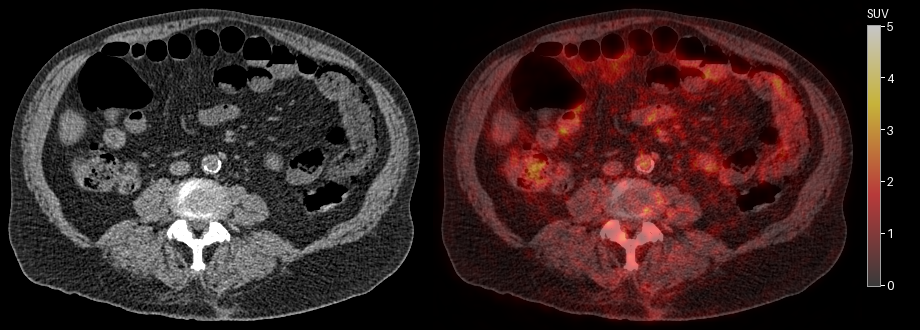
PET/CT with FDG, transverse slice; CT on the left, PET fused with CT on the right.
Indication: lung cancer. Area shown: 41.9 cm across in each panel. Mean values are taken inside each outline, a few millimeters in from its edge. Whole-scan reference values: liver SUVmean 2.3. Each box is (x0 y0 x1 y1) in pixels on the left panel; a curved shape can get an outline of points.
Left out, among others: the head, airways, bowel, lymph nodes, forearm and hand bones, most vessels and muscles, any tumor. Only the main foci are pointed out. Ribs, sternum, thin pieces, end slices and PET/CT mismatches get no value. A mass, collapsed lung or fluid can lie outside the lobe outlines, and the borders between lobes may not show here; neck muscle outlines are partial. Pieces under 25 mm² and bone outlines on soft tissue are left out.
Abdomen.
Liver: (60 110 84 143). The aorta is at (202 155 221 172), mean SUV 2.2, similar to the liver. IVC (169 161 190 174): mean SUV 1.3, below the liver. The left paraspinal muscles are at (206 238 272 289), mean SUV 0.9. Right paraspinal muscles, (112 234 190 285), mean SUV 0.8. Left psoas muscle (231 187 265 225): mean SUV 1.1. Right psoas muscle, (134 180 172 219), mean SUV 0.9. The vertebrae (parts of two levels) are at (183 186 193 194) and (166 220 185 236) and (209 223 228 239) and outline 182,227 185,227 193,241 202,241 209,230 222,238 202,244 202,268 191,266 194,260 193,247 174,236 174,232.